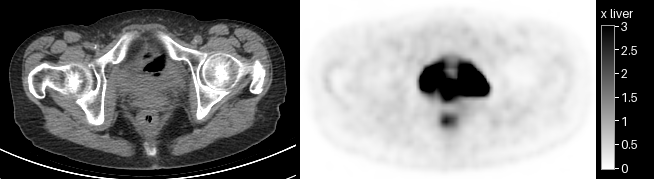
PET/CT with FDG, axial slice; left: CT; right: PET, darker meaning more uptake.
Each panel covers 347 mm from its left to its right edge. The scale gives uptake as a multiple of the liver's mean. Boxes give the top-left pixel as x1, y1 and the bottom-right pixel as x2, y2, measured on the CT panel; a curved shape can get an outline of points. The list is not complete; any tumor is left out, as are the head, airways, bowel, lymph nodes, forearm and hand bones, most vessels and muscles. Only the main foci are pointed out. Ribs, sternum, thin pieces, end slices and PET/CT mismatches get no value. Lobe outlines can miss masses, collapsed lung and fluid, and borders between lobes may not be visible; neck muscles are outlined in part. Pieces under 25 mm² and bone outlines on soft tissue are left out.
Pelvic level.
Bladder x1=119 y1=62 x2=177 y2=90: peak above the display maximum of 3 x liver. Left femoral artery: x1=194 y1=36 x2=202 y2=43. The right femoral artery is at x1=84 y1=42 x2=94 y2=48. Left femoral vein: x1=190 y1=39 x2=196 y2=46. The left gluteus maximus is at outline 252,97 258,98 258,103 253,119 246,127 184,153 176,154 173,151 172,146 179,138, about 0.3 x liver. Right gluteus maximus, outline 43,107 60,112 95,134 127,144 130,153 119,155 56,135 44,122, about 0.3 x liver. The left iliopsoas muscle is at x1=206 y1=36 x2=228 y2=51, about 0.3 x liver. Right iliopsoas muscle x1=64 y1=46 x2=84 y2=60: about 0.4 x liver. Left acetabulum, superior pubic ramus and ischium, outline 159,34 182,47 205,53 206,59 198,71 199,79 227,92 200,119 196,115 198,100 192,72 186,62 170,55, about 0.4 x liver. The right acetabulum, superior pubic ramus and ischium are at outline 129,33 135,36 129,42 122,59 108,64 104,69 106,81 103,120 100,124 90,123 77,103 77,100 97,87 97,77 90,64 109,52, about 0.5 x liver. Left femur x1=203 y1=53 x2=264 y2=92: about 0.1 x liver. The right femur is at x1=28 y1=64 x2=92 y2=98, about 0.3 x liver.
On PET there is increased uptake at x1=119 y1=59 x2=189 y2=102, in or next to the bladder (peak above the display maximum of 3 x liver).
Further areas of uptake in the abdomen or pelvis: x1=142 y1=116 x2=153 y2=124; up to 2.8 x liver.